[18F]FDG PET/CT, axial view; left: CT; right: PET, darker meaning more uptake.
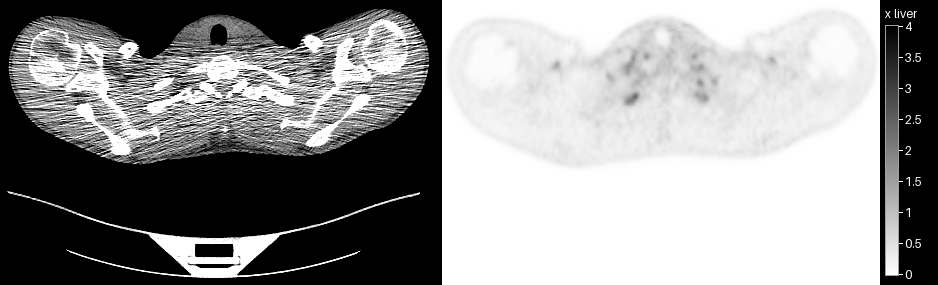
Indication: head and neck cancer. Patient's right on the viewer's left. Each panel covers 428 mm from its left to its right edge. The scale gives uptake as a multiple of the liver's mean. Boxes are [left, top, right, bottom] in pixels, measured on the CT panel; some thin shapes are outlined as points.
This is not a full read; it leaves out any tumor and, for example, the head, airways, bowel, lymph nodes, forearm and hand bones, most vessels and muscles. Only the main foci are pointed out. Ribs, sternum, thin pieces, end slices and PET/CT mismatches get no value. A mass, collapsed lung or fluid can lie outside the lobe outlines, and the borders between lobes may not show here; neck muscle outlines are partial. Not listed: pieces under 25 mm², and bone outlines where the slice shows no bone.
The slice passes through the thoracic inlet.
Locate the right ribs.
At [188, 64, 203, 72] and [155, 79, 170, 89] and outline 189,88 192,92 187,99 179,100 156,111 150,111 147,108 151,104 168,101.
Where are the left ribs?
At [241, 62, 288, 84] and [255, 85, 293, 106].
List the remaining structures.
Right scapula: outline 88,43 102,54 102,68 108,82 105,93 114,105 108,109 98,106 96,114 117,133 128,130 140,133 131,140 128,153 113,152 104,133 76,111 76,106 88,99 86,93 63,89 77,72 88,73 96,67 95,60 84,48 and [150, 126, 157, 134]; mean uptake 0.4 times the liver's
Right deep back muscles: [189, 100, 219, 130]; mean uptake 0.4 times the liver's
Left deep back muscles: [230, 99, 257, 130]; mean uptake 0.3 times the liver's
Left scapula: outline 347,37 353,39 347,59 354,65 363,64 374,75 370,81 354,82 322,100 323,95 336,85 332,72 337,47 and outline 354,94 366,94 370,99 345,117 324,142 308,145 310,133 339,116 and [283, 117, 289, 125]; mean uptake 0.4 times the liver's
Left clavicle: [304, 36, 322, 52]
Left thyroid lobe: [226, 27, 235, 37]
Vertebrae (parts of two levels): [207, 55, 237, 81] and [234, 80, 246, 90] and [201, 83, 212, 89] and [243, 86, 259, 99] and [205, 89, 215, 93] and [188, 91, 205, 102]; mean uptake 0.9 times the liver's
Right humerus: [29, 30, 81, 86]; mean uptake 0.1 times the liver's
Right clavicle: [118, 42, 136, 58]
Left humerus: [360, 20, 407, 74]; mean uptake 0.1 times the liver's
Right thyroid lobe: [202, 30, 209, 43]
There is a focus of increased uptake in the lower neck, right of the midline, next to a right rib and the spine (peak uptake 2.4 times the liver's mean), at [183, 95, 194, 104]. Focal uptake in the lower neck, left of the midline, next to a left rib and the spine, at [255, 80, 260, 84]: peak uptake 1.8 times the liver's mean. A focus of increased uptake lies in the lower neck, right of the midline, at [183, 55, 192, 73]; peak uptake 1.7 times the liver's mean. Focal uptake in the lower neck, left of the midline, next to a left rib and the spine, at [259, 95, 264, 100]: peak uptake 1.6 times the liver's mean. At the edge of a vertebra, degenerative change or muscle can take up FDG; infection, inflammation or a tumor can look the same.